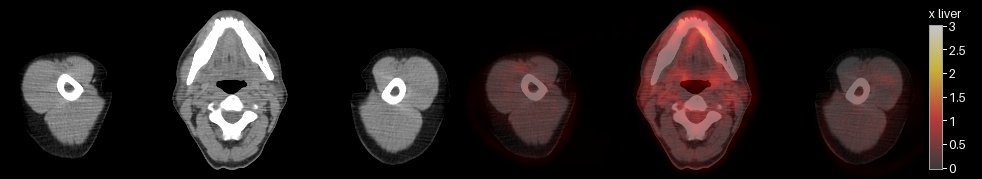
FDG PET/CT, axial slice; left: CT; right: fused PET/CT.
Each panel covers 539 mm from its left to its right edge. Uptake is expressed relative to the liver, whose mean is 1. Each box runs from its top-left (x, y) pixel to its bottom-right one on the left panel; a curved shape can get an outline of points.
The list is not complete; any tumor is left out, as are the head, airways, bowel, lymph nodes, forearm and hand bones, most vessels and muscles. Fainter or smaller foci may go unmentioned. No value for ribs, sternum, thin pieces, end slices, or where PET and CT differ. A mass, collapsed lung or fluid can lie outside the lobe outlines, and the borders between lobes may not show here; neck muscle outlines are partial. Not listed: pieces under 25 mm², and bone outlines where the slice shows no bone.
Level of the upper cervical spine.
Left humerus, (382, 78) to (405, 104), mean uptake 0.3 times the liver's. Right humerus (57, 74) to (82, 100): mean uptake 0.3 times the liver's. The cervical vertebrae (parts of two levels) are at (222, 95) to (240, 109) and (210, 111) to (254, 139) and (245, 112) to (254, 115).
A focus of increased uptake lies at the level of the upper neck, over 4 cm in front of the spine, near the midline, at (234, 29) to (244, 39); peak uptake 1.5 times the liver's mean.